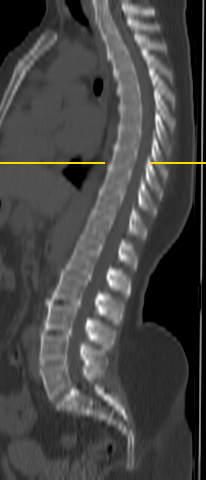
Sagittal CT along the spine; the yellow line, broken over the vertebra, marks the level of the next picture.
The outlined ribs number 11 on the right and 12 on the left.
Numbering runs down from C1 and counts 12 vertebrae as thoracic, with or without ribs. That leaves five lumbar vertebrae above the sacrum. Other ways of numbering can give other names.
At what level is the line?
The line runs through the body of T9.
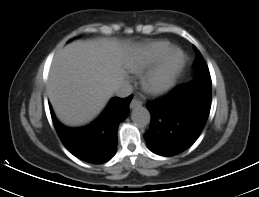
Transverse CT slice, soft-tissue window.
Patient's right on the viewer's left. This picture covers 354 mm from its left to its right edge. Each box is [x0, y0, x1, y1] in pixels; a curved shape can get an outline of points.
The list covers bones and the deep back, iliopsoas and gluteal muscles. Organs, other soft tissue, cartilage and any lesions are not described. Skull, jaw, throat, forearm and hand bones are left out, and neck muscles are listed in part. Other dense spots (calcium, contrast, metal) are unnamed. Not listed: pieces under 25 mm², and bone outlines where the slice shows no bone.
Anatomy:
Part of T8: [130, 157, 135, 163]
T9 vertebra: [120, 125, 142, 158]
Left 5th rib: [182, 32, 198, 46]
Left 6th rib: [209, 64, 215, 86]
Left 7th rib: [209, 100, 215, 119]
Left 8th rib: [187, 135, 202, 154]
Left 9th rib: [142, 143, 164, 159]
Right 6th rib: [44, 55, 51, 79]
Right 7th rib: [45, 101, 52, 127]
Right 8th rib: [64, 150, 90, 167]
Right 9th rib: [106, 149, 120, 165]
Left deep back muscles: [136, 156, 158, 168]
Right deep back muscles: [109, 158, 130, 172]